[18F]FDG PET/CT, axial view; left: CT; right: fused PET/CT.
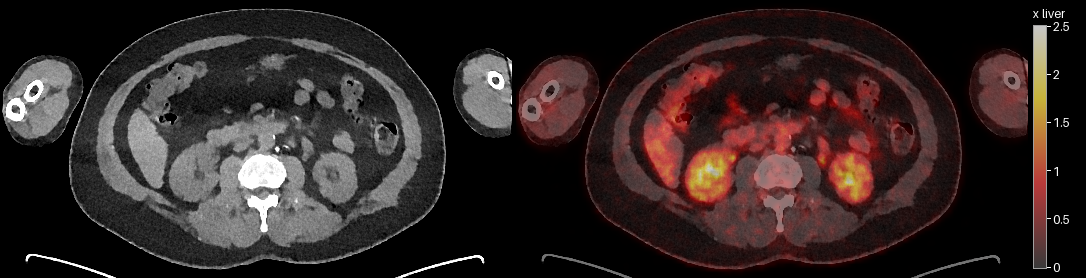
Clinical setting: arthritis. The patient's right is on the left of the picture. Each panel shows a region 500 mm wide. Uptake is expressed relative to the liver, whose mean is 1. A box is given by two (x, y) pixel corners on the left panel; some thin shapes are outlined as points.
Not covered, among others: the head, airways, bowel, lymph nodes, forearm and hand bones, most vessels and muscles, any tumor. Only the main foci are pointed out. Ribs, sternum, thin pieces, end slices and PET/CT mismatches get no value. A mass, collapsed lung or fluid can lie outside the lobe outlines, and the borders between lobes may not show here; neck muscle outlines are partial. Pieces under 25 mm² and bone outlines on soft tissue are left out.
Abdomen.
On this slice:
- Left kidney: (313, 153)-(357, 201); mean uptake 1.2 times the liver's
- Right kidney: (169, 142)-(217, 200); mean uptake 1.3 times the liver's
- Liver: (127, 110)-(165, 187); here 0.8 times the whole liver's mean
- Pancreas: (230, 121)-(249, 134)
- Stomach: (258, 55)-(283, 66)
- Aorta: (258, 133)-(275, 149); mean uptake 0.8 times the liver's
- Inferior vena cava: (235, 136)-(252, 151)
- Left deep back muscles: (269, 204)-(333, 243); mean uptake 0.2 times the liver's
- Right deep back muscles: (192, 208)-(259, 244); mean uptake 0.2 times the liver's
- Left psoas: (286, 159)-(302, 190); mean uptake 0.1 times the liver's
- Right psoas: (220, 157)-(237, 195); mean uptake 0.2 times the liver's
- Vertebra: (238, 154)-(285, 187) and outline (272, 194) (276, 194) (277, 203) (276, 206) (267, 208) (265, 214) (267, 230) (263, 232) (260, 211) (254, 206) (249, 206) (248, 199) (254, 196) (263, 200); mean uptake 0.3 times the liver's
On PET there is increased uptake at (330, 177)-(337, 183), in or next to the left kidney (peak uptake 2.4 times the liver's mean). Increased uptake in or close to the right kidney lies at (183, 170)-(185, 180) and (189, 164)-(203, 176); brightest of these: peak above 2.5 times the liver's mean, the top of the scale.